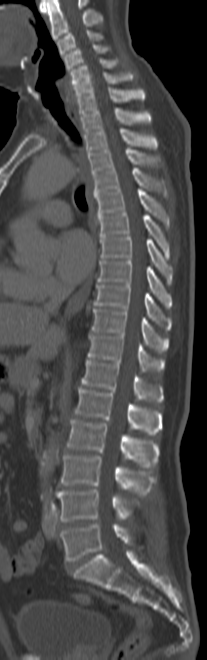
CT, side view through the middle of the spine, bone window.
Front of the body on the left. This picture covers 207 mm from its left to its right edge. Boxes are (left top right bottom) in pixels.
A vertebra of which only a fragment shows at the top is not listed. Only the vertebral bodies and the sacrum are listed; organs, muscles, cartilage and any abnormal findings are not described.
The vertebral bodies shown are:
C2: (46 0 67 38) (only partly shown)
C3: (59 36 74 50)
C4: (64 51 80 66)
C5: (72 66 87 81)
C6: (75 81 91 93)
C7: (78 96 95 110)
T1: (82 114 101 128)
T2: (85 132 106 149)
T3: (90 152 111 170)
T4: (95 171 117 191)
T5: (98 192 123 212)
T6: (101 216 128 235)
T7: (102 237 131 257)
T8: (101 264 131 281)
T9: (98 288 130 308)
T10: (95 312 126 332)
T11: (90 336 123 359)
T12: (84 362 117 387)
L1: (78 390 111 416)
L2: (68 420 105 449)
L3: (62 456 100 482)
L4: (60 490 98 520)
L5: (62 525 100 560)
Sacrum and coccyx: (73 549 191 650)